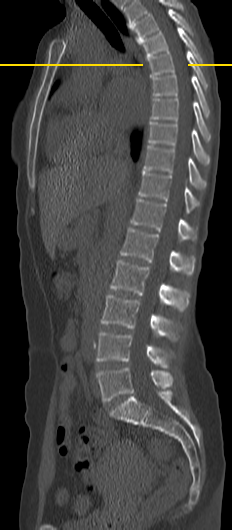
The yellow line on this side view shows where the following axial slice lies.
The line crosses the T6 vertebral body.
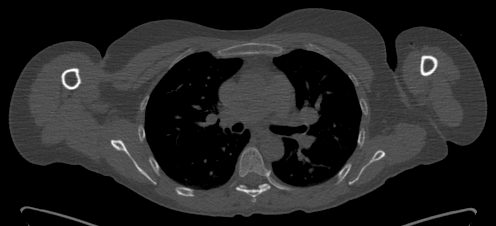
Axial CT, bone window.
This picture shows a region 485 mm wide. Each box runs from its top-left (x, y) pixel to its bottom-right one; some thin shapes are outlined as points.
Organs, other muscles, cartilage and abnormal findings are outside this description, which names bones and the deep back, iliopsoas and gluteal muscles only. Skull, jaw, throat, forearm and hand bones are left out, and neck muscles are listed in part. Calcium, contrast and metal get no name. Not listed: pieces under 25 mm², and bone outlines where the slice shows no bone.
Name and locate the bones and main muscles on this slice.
T6 vertebra at (239, 148) to (266, 176) and (236, 185) to (269, 196). Left 2nd rib at (307, 44) to (324, 54). The left 3rd rib is at (348, 72) to (357, 85). Left 4th rib at (359, 98) to (367, 114). Left 5th rib: (358, 129) to (364, 147). Left 6th rib: (336, 164) to (350, 184). Left 7th rib: (266, 171) to (297, 192). The right 2nd rib is at (170, 49) to (192, 67). The right 3rd rib is at (140, 95) to (147, 110). Right 4th rib at (139, 126) to (144, 140). The right 5th rib is at (150, 157) to (158, 174). Right 6th rib: (176, 188) to (193, 196). The sternum is at (219, 42) to (281, 55). Left humerus: (419, 55) to (437, 76). Right humerus at (61, 68) to (81, 89). Left scapula: (349, 150) to (384, 183). Right scapula: (111, 139) to (155, 183). Left deep back muscles at (259, 191) to (289, 205). Right deep back muscles: (216, 192) to (249, 207).